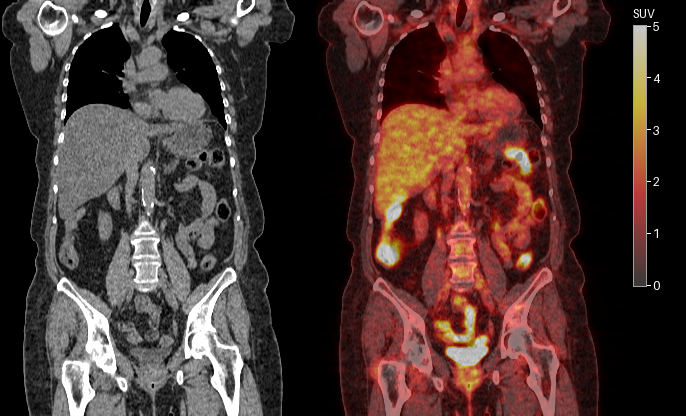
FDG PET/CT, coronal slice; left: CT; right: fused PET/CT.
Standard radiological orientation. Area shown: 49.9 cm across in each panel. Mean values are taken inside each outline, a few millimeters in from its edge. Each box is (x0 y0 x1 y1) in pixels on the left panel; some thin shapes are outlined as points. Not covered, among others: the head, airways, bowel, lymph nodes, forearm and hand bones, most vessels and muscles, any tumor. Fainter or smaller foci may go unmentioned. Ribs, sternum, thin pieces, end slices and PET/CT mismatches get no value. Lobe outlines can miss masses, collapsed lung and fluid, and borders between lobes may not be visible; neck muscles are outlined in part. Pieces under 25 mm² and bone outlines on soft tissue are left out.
The plane lies in the middle of the trunk.
[{"structure": "urinary bladder", "location": "(130 347 170 361)", "uptake": "peak above SUV 5, the top of the scale"}, {"structure": "right kidney", "location": "(97 210 111 241)"}, {"structure": "liver", "location": "(58 105 182 218)", "uptake": "SUVmean 2.7 outside the focus"}, {"structure": "right lower lobe", "location": "outline 68,86 85,86 86,88 93,88 94,90 97,90 98,92 105,92 108,96 126,97 126,100 128,101 128,106 126,108 120,108 119,106 115,106 114,104 106,104 105,102 90,102 89,104 83,104 79,108 76,108 75,110 72,111 67,116 67,119 63,123 65,121 66,101 68,100", "uptake": "SUVmean 0.6, well below the liver"}, {"structure": "right middle lobe", "location": "(77 81 126 96)", "uptake": "SUVmean 0.6, well below the liver"}, {"structure": "left upper lobe", "location": "(162 30 225 126)", "uptake": "SUVmean 0.4, well below the liver"}, {"structure": "right upper lobe", "location": "(68 24 129 85)", "uptake": "SUVmean 0.5, well below the liver"}, {"structure": "pancreas", "location": "(163 161 177 173)", "uptake": "SUVmean 1.2, below the liver"}, {"structure": "stomach", "location": "(162 122 211 156)", "uptake": "SUVmean 1.1; within 1 cm of its outline or inside it: peak above SUV 5, the top of the scale"}, {"structure": "left thyroid lobe", "location": "(147 6 157 27)", "uptake": "SUVmean 1.0, well below the liver"}, {"structure": "right thyroid lobe", "location": "(133 4 139 23)"}, {"structure": "myocardium", "location": "outline 173,86 184,86 203,97 205,110 199,119 194,121 172,121 164,117 163,111 179,118 193,116 200,111 200,105 194,96 184,91 169,91", "uptake": "SUVmean 1.6, below the liver"}, {"structure": "left atrium", "location": "(143 90 167 110)", "uptake": "SUVmean 1.9, below the liver"}, {"structure": "right atrium", "location": "(134 101 151 113)", "uptake": "SUVmean 2.0, below the liver"}, {"structure": "left ventricle", "location": "(163 92 199 117)", "uptake": "SUVmean 1.9, below the liver"}, {"structure": "aorta", "location": "(141 159 154 211) and (139 47 161 66)", "uptake": "SUVmean 2.2, below the liver"}, {"structure": "left iliac vein", "location": "outline 159,268 163,270 167,277 168,288 177,302 177,308 172,308 169,298 159,286 159,275 157,273", "uptake": "SUVmean 2.0, below the liver"}, {"structure": "right iliac vein", "location": "outline 129,270 132,270 130,279 132,287 131,293 129,297 124,297 123,301 118,304 124,295 124,290 127,288 127,275 129,274"}, {"structure": "inferior vena cava", "location": "(124 154 137 211) and (135 111 145 119)"}, {"structure": "pulmonary artery", "location": "(133 64 166 81)", "uptake": "SUVmean 1.9, below the liver"}, {"structure": "left gluteus medius", "location": "(227 283 246 338)", "uptake": "SUVmean 0.9"}, {"structure": "right gluteus medius", "location": "(47 292 75 366)", "uptake": "SUVmean 0.9"}, {"structure": "left gluteus minimus", "location": "(213 292 229 342)", "uptake": "SUVmean 1.0"}, {"structure": "right gluteus minimus", "location": "(68 302 87 359)", "uptake": "SUVmean 0.9"}, {"structure": "left iliopsoas", "location": "outline 165,238 176,251 187,272 190,292 200,283 221,272 212,288 202,295 201,299 189,310 183,308 182,302 171,288 163,254 162,242", "uptake": "SUVmean 0.9"}, {"structure": "right psoas", "location": "(106 234 128 303)", "uptake": "SUVmean 1.0"}, {"structure": "right iliopsoas", "location": "outline 77,287 89,290 101,298 109,305 109,312 103,314 97,310 93,304 82,297", "uptake": "SUVmean 0.8"}, {"structure": "left ilium and acetabulum", "location": "outline 226,268 234,270 235,278 218,292 213,302 210,323 215,331 196,336 192,341 192,346 201,355 199,357 191,355 185,359 185,332 188,325 188,313 202,299 202,296 213,288", "uptake": "SUVmean 1.3"}, {"structure": "left inferior pubic (ischiopubic) ramus and ischium", "location": "(175 371 182 383)"}, {"structure": "right ilium, acetabulum and ischium", "location": "outline 62,277 65,277 79,295 86,302 93,305 107,320 107,336 114,354 114,376 125,380 125,391 120,389 114,376 107,374 96,364 92,354 88,351 86,346 88,322 85,313 72,297 62,289 57,288", "uptake": "SUVmean 1.0"}, {"structure": "sacrum", "location": "(140 287 147 291)"}, {"structure": "left clavicle", "location": "(177 13 187 20)"}, {"structure": "right clavicle", "location": "(95 9 105 18)"}, {"structure": "left femur", "location": "(191 330 242 415)", "uptake": "SUVmean 0.8"}, {"structure": "right femur", "location": "(62 347 101 415)", "uptake": "SUVmean 0.8"}, {"structure": "left humerus", "location": "(232 0 254 23)", "uptake": "SUVmean 0.8"}, {"structure": "right humerus", "location": "(38 0 67 35)", "uptake": "SUVmean 0.7"}, {"structure": "right scapula", "location": "(72 15 76 21)"}, {"structure": "vertebrae (parts of three levels)", "location": "(134 215 154 233) and (131 238 158 258) and (134 262 159 282)", "uptake": "SUVmean 2.3"}, {"structure": "right ribs", "location": "(101 22 111 27) and (83 34 90 38) and (72 47 76 53) and (65 64 69 70) and (63 79 67 85) and (62 94 67 100) and (61 109 64 119) and (59 133 62 141) and (53 156 57 164) and (53 184 56 192) and (52 215 55 222)"}, {"structure": "left ribs", "location": "(173 26 184 31) and (195 36 201 40) and (207 49 212 55) and (216 66 220 74) and (220 81 224 89) and (223 99 227 106) and (225 114 229 123) and (225 137 229 143) and (230 157 234 166) and (233 187 235 194)"}]
Increased uptake in or close to the urinary bladder lies at (130 337 171 364); peak above SUV 5, the top of the scale.
Focal uptake at the edge of the liver, at (69 195 87 224): peak above SUV 5, the top of the scale.
There is also increased uptake at (61 244 81 263), (202 154 213 171) and (205 255 213 263) (highest among them: peak above SUV 5, the top of the scale), outside the named organs. Uptake is also increased at (130 307 157 340) and (124 322 131 329) (highest among them: peak above SUV 5, the top of the scale).